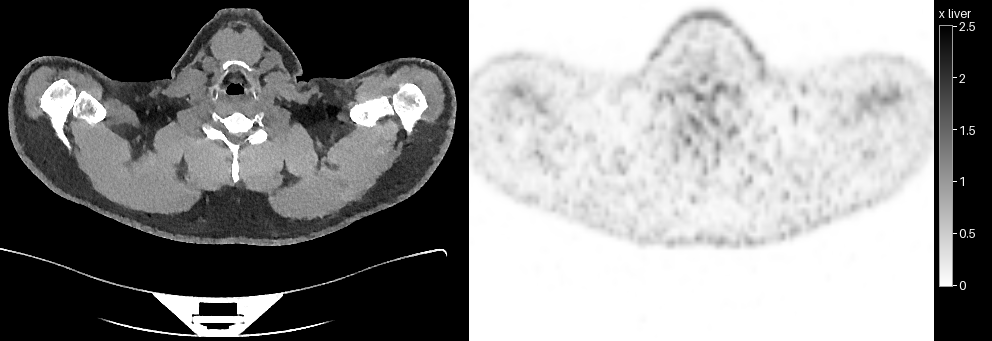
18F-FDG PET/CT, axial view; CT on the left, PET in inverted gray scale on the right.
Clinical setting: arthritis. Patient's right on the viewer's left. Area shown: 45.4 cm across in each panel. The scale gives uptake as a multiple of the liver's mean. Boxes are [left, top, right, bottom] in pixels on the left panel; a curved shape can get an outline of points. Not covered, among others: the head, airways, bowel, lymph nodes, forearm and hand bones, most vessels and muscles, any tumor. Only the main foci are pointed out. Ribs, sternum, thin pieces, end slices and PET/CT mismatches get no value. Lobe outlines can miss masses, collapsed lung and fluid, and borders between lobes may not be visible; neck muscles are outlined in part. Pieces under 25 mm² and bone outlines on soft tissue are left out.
Lower neck.
The left deep back muscles (part) are at [242, 146, 275, 185], mean uptake 0.2 times the liver's. Right deep back muscles (part), [194, 144, 227, 183], mean uptake 0.3 times the liver's. Left clavicle, [344, 99, 392, 125], mean uptake 0.3 times the liver's. The right clavicle is at [75, 92, 111, 121], mean uptake 0.2 times the liver's. Left scapula [393, 83, 428, 153]: mean uptake 0.7 times the liver's. Right scapula, [37, 80, 77, 157], mean uptake 0.5 times the liver's. Cervical vertebrae (parts of two levels): [224, 114, 262, 133] and outline 201,126 222,132 226,141 234,146 242,145 258,131 265,131 266,138 263,141 252,139 242,149 234,179 231,155 223,145 201,131.